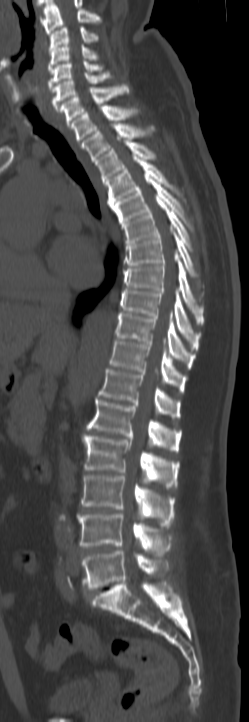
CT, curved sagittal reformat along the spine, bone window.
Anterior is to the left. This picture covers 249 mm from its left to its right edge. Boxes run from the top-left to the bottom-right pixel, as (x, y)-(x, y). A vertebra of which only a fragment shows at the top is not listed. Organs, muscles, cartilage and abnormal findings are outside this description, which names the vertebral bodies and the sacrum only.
C2 at (42, 6)-(62, 33) (with the dens). C3: (51, 31)-(67, 46). C4 at (52, 48)-(68, 61). The C5 vertebra is at (50, 64)-(70, 80). The C6 vertebra is at (55, 81)-(73, 100). C7 at (62, 99)-(82, 119). The T1 vertebra is at (72, 117)-(93, 137). The T2 vertebra is at (84, 134)-(105, 157). The T3 vertebra is at (98, 153)-(121, 176). The T4 vertebra is at (107, 174)-(135, 200). T5: (113, 195)-(145, 222). The T6 vertebra is at (125, 217)-(157, 242). The T7 vertebra is at (127, 241)-(163, 265). The T8 vertebra is at (125, 269)-(163, 290). T9: (121, 291)-(160, 315). T10: (117, 314)-(154, 341). T11: (110, 341)-(148, 370). T12 at (103, 371)-(142, 400). L1: (92, 402)-(134, 435). The L2 vertebra is at (86, 437)-(129, 471). L3 at (82, 476)-(124, 508). L4 at (81, 515)-(122, 545). L5 at (85, 551)-(124, 587). The sacrum and coccyx are at (92, 579)-(201, 710).